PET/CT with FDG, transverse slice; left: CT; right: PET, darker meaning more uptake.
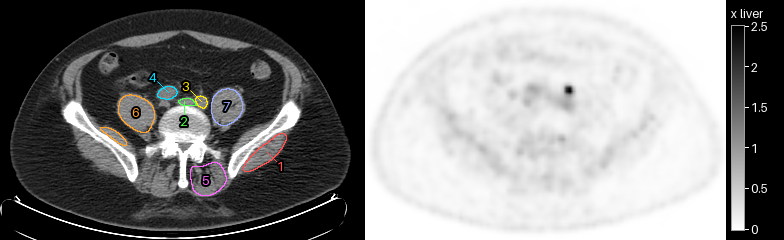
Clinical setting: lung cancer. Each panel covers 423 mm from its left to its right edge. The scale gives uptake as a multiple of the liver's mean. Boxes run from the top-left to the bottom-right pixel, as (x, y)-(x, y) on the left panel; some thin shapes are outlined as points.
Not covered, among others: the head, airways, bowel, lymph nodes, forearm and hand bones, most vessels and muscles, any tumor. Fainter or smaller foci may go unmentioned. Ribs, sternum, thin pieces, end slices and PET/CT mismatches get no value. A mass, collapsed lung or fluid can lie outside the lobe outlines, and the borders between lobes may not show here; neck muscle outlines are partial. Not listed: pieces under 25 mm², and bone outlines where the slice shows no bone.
Level of the iliac crests.
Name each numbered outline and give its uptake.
1: left gluteus medius, mean uptake 0.2 times the liver's
2: left iliac vein
3: left iliac artery
4: right iliac artery
5: left deep back muscles, mean uptake 0.3 times the liver's
6: right psoas and iliacus, mean uptake 0.3 times the liver's
7: left psoas, mean uptake 0.2 times the liver's
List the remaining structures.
Right common iliac vein: (159, 99)-(168, 106)
Right deep back muscles: (139, 160)-(177, 195); mean uptake 0.3 times the liver's
Right gluteus medius: (71, 129)-(122, 175); mean uptake 0.3 times the liver's
Left ilium: outline (290, 101) (299, 111) (296, 121) (255, 147) (235, 175) (230, 177) (228, 168) (233, 154) (267, 129); mean uptake 0.4 times the liver's
Right ilium: outline (71, 101) (79, 104) (89, 122) (99, 132) (133, 156) (137, 168) (133, 181) (108, 147) (65, 118) (63, 111); mean uptake 0.4 times the liver's
Vertebrae (parts of two levels): (172, 107)-(201, 115) and outline (176, 132) (202, 135) (202, 143) (219, 153) (216, 157) (206, 151) (201, 161) (194, 154) (188, 154) (184, 170) (187, 184) (184, 187) (179, 185) (180, 154) (177, 149) (172, 149) (165, 156) (160, 149) (149, 155) (146, 152) (147, 147) (165, 139) (163, 133)
There is also increased uptake at (201, 87)-(205, 92) (peak above 2.5 times the liver's mean, the top of the scale), outside the named organs.